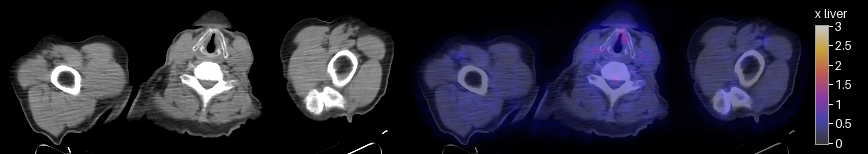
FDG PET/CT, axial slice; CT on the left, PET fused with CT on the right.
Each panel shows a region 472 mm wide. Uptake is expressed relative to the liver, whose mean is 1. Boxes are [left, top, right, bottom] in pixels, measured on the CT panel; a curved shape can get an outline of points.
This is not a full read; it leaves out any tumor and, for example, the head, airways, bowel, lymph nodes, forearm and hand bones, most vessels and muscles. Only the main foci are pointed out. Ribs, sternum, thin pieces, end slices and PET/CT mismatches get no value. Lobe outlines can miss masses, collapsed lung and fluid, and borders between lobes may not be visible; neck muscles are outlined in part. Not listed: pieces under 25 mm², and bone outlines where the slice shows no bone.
The slice passes through the lower neck.
The left paraspinal muscles (part) are at [210, 98, 232, 117], about 0.5 x liver. Right paraspinal muscles (part), [175, 91, 195, 112], about 0.4 x liver. The left clavicle is at [307, 91, 322, 111]. The left humerus is at [328, 49, 357, 85], about 0.2 x liver. Right humerus, [50, 65, 79, 93], about 0.2 x liver. The left scapula is at [321, 88, 342, 105]. The cervical vertebrae (parts of two levels) are at [195, 63, 219, 78] and outline 219,72 223,81 236,81 236,83 226,90 204,95 183,82 180,77 183,74 191,76 202,88 209,90 219,82 213,78 and [199, 92, 214, 104].